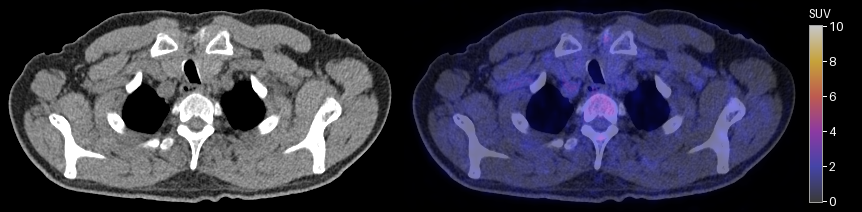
PET/CT with FDG, transverse slice; CT on the left, PET fused with CT on the right.
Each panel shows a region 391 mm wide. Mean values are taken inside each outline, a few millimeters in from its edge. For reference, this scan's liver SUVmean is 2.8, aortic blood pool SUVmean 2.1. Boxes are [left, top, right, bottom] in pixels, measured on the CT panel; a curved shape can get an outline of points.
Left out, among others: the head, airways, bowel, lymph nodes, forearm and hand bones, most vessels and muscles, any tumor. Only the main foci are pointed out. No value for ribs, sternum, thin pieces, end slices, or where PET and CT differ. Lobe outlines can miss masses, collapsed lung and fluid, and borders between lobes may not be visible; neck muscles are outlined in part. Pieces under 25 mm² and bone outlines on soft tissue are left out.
Level of the thoracic inlet.
Outlined structures:
Left upper lobe: [224, 85, 263, 128]; SUVmean about 0.7, well below the liver
Right upper lobe: [124, 86, 168, 131]; SUVmean about 0.6, well below the liver
Left thyroid lobe: [197, 55, 220, 82]; SUVmean about 1.8, below the liver
Right thyroid lobe: [168, 53, 196, 77]; SUVmean about 1.9, below the liver
Left deep back muscles: [201, 138, 231, 168]; SUVmean about 1.3
Right deep back muscles: [159, 138, 189, 167]; SUVmean about 1.3
Left clavicle: [206, 30, 233, 54]; SUVmean about 1.6
Right clavicle: [149, 34, 177, 56]; SUVmean about 1.5
Left scapula: outline 330,98 338,104 340,114 323,129 324,168 321,172 314,172 313,156 309,150 289,150 303,140 317,111; SUVmean about 1.3
Right scapula: outline 53,113 65,118 75,141 83,149 100,156 80,157 75,164 74,177 65,175 65,139 50,121; SUVmean about 1.0
Sternum: [196, 29, 212, 42]
Vertebrae (parts of two levels): [179, 94, 212, 124] and outline 179,126 184,126 196,134 205,126 214,129 201,143 194,168 190,167 192,146 186,137 178,133 and [161, 138, 172, 148]; SUVmean about 2.9
Right ribs: [127, 72, 141, 93] and [108, 114, 123, 131] and [150, 139, 158, 146]
Left ribs: [252, 78, 266, 97] and [215, 106, 219, 113] and [259, 117, 277, 133]